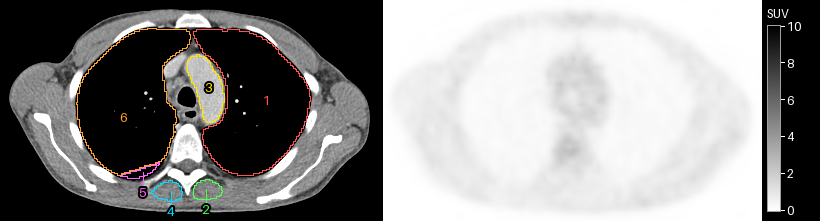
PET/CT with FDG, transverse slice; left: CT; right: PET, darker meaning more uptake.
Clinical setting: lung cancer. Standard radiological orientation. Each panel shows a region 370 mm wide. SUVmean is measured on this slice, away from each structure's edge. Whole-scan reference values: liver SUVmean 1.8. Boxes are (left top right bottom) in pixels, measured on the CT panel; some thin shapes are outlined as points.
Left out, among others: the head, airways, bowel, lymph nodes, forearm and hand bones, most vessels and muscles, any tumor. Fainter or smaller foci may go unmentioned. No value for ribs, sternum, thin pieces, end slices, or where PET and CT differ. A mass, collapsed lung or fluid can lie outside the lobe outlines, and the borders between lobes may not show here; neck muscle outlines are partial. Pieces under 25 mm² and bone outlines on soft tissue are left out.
Chest.
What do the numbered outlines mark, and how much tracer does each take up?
1: upper lobe of the left lung, mean SUV 0.3, well below the liver
2: left paraspinal muscles, mean SUV 0.7
3: aorta, mean SUV 1.5, below the liver
4: right paraspinal muscles, mean SUV 0.9
5: lower lobe of the right lung
6: upper lobe of the right lung, mean SUV 0.3, well below the liver
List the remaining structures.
Left scapula: outline 328,135 340,135 341,139 324,148 319,161 292,186 288,196 265,202 257,200 260,196 281,190 301,176 317,160 323,140
Right scapula: outline 35,113 43,113 49,117 56,145 83,178 94,186 95,190 86,188 71,164 55,148 47,127 35,118
Sternum: (176 15 209 26)
Vertebrae (parts of two levels): (185 125 193 128) and (171 128 201 162) and (168 170 206 192); mean SUV 2.1
Right ribs: (113 23 146 42) and (70 73 81 98) and (71 123 81 147) and (144 165 169 186) and (91 166 115 182)
Left ribs: (248 26 276 45) and (305 74 318 93) and (307 111 315 132) and (263 149 295 178)